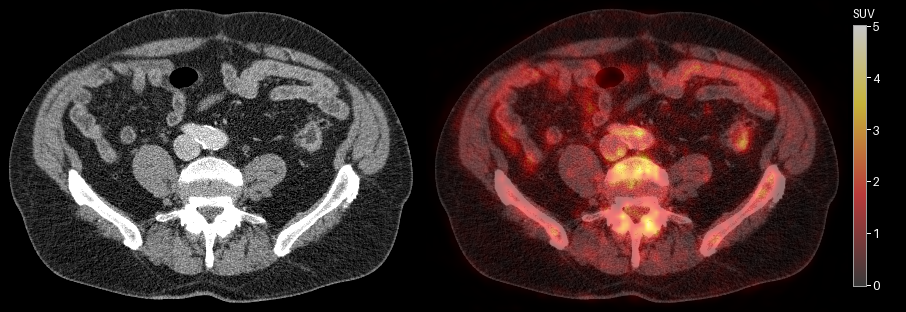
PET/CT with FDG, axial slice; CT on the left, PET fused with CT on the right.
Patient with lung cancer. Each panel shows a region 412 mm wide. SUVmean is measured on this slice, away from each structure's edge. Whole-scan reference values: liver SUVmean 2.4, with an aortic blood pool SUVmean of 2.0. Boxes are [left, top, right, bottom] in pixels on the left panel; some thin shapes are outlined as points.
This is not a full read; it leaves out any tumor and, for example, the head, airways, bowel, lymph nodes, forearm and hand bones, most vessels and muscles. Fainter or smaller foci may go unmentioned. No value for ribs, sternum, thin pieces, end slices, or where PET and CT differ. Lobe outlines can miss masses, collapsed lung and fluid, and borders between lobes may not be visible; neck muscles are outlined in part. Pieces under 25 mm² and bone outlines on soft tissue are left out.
Lower abdomen, at the iliac crests.
Structures:
Aorta: [209, 129, 226, 148]
Right common iliac artery: [182, 123, 206, 139]
Inferior vena cava: [175, 135, 198, 158]
Left deep back muscles: [216, 236, 271, 275]; SUVmean 0.9
Right deep back muscles: [146, 228, 203, 271]; SUVmean 0.9
Left gluteus medius: [299, 209, 342, 245]; SUVmean 0.5
Right gluteus medius: [76, 208, 118, 241]; SUVmean 0.7
Left psoas: [244, 155, 283, 193]; SUVmean 0.9
Right psoas: [135, 146, 175, 198]; SUVmean 1.0
Left ilium: outline 343,165 350,165 358,177 355,198 347,206 326,213 293,242 289,252 277,255 274,248 280,233 323,203; SUVmean 1.7
Right ilium: outline 70,170 83,179 99,201 135,225 140,234 140,246 131,249 125,244 121,231 110,221 87,204 74,200 68,187; SUVmean 1.6
Vertebrae (parts of two levels): [180, 158, 241, 183] and outline 194,197 227,197 237,210 261,217 264,223 251,223 242,218 239,226 236,224 231,229 227,226 228,220 222,219 219,226 222,230 227,228 227,233 216,233 213,237 210,266 205,261 207,247 201,229 191,232 186,224 180,223 179,216 166,221 156,218 159,214 184,210; SUVmean 2.5